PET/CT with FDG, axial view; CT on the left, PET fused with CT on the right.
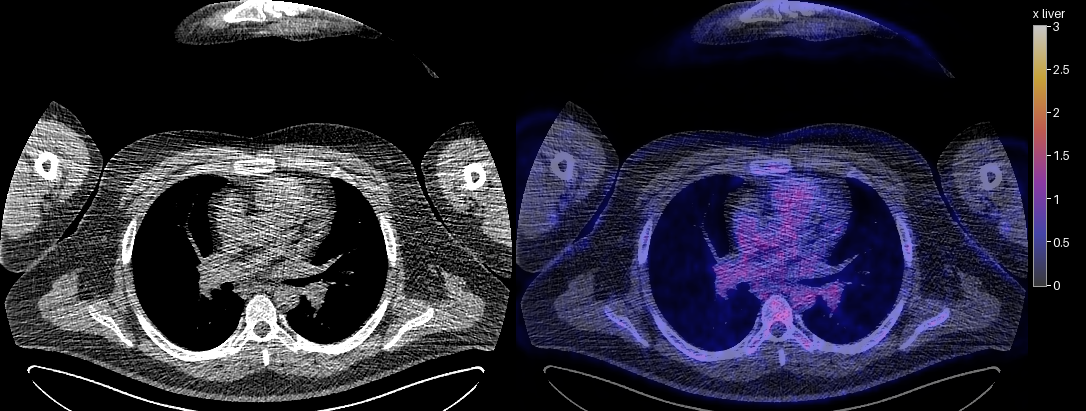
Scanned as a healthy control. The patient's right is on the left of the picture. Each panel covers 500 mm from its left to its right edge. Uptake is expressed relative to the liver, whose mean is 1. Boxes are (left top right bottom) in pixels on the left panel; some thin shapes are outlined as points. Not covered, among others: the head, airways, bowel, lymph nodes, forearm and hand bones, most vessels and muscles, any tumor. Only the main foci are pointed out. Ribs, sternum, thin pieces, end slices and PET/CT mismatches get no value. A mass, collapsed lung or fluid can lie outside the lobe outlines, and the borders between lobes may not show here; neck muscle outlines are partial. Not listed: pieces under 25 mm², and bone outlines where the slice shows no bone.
Chest.
| Structure | Location | Uptake |
|---|---|---|
| left lower lobe | (287 297 366 342) | mean uptake 0.4 times the liver's |
| right lower lobe | (158 290 243 350) | mean uptake 0.4 times the liver's |
| right middle lobe | (179 177 225 255) | - |
| left upper lobe | (313 177 386 318) | mean uptake 0.3 times the liver's |
| right upper lobe | (133 177 208 325) | mean uptake 0.2 times the liver's |
| myocardium | (295 203 328 230) | mean uptake 0.5 times the liver's |
| right atrium | (217 200 242 239) | mean uptake 0.7 times the liver's |
| right ventricle | (252 177 305 222) | mean uptake 0.8 times the liver's |
| aorta | (236 219 269 246) and (273 285 300 309) | mean uptake 0.8 times the liver's |
| pulmonary artery | (206 268 239 285) | mean uptake 0.9 times the liver's |
| left deep back muscles | (269 343 305 368) | mean uptake 0.3 times the liver's |
| right deep back muscles | (226 343 260 370) | mean uptake 0.3 times the liver's |
| left humerus | (463 163 485 190) | mean uptake 0.3 times the liver's |
| right humerus | (35 151 57 180) | mean uptake 0.3 times the liver's |
| left scapula | outline 429,309 432,311 432,315 427,321 407,329 391,346 384,347 407,322 | - |
| right scapula | outline 91,307 100,315 110,317 131,344 124,342 110,327 95,319 89,311 | - |
| sternum | (235 157 274 174) | - |
| vertebrae (parts of two levels) | outline 257,295 263,295 273,304 277,327 293,338 296,350 291,350 277,337 264,340 271,326 267,320 258,320 253,333 260,339 248,339 239,350 231,353 238,335 248,325 246,308 249,301 and (263 349 268 364) | mean uptake 0.9 times the liver's |
| right ribs | (123 223 136 263) and outline 140,318 171,345 189,352 210,351 238,334 223,356 186,360 161,348 144,330 | - |
| left ribs | (381 221 396 265) and outline 385,301 384,311 373,330 350,350 340,353 303,350 292,335 315,345 339,345 362,329 | - |